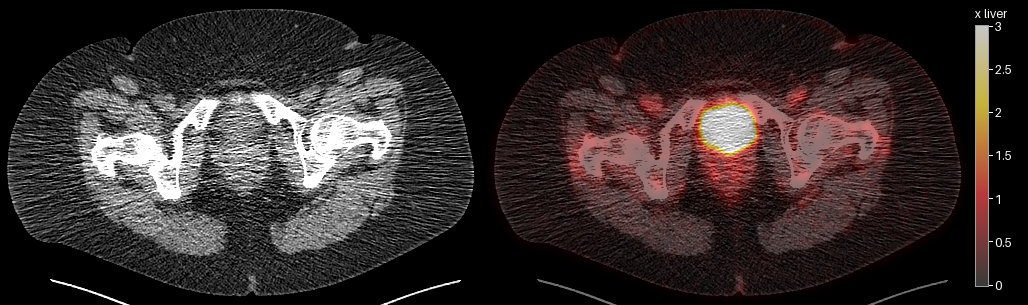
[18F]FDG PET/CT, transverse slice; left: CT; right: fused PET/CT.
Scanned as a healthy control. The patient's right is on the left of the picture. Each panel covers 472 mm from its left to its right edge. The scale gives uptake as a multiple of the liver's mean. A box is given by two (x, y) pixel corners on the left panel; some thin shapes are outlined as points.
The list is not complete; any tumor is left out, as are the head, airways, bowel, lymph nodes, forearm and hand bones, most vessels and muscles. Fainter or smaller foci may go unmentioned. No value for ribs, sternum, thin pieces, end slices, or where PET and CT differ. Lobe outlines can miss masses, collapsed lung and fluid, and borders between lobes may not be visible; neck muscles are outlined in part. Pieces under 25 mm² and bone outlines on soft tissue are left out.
The slice passes through the pelvis.
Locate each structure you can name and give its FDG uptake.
On this slice:
- Bladder: (219, 106)-(261, 136); peak above the display maximum of 3 x liver
- Left femoral artery: (312, 85)-(319, 93)
- Right femoral artery: (154, 95)-(162, 105)
- Left femoral vein: (300, 89)-(313, 102)
- Right femoral vein: (163, 97)-(174, 108)
- Left gluteus maximus: (275, 163)-(393, 251); about 0.2 x liver
- Right gluteus maximus: (91, 182)-(222, 253); about 0.2 x liver
- Left iliopsoas muscle: (321, 86)-(356, 113); about 0.2 x liver
- Right iliopsoas muscle: (127, 102)-(154, 127); about 0.2 x liver
- Left acetabulum, superior pubic ramus and ischium: outline (253, 92) (266, 92) (294, 112) (305, 122) (300, 133) (301, 142) (333, 156) (333, 164) (315, 187) (303, 186) (303, 166) (291, 122) (282, 117) (272, 124) (260, 107) (246, 101) (239, 103) (239, 95); about 0.4 x liver
- Right acetabulum, superior pubic ramus and ischium: outline (215, 96) (227, 97) (231, 102) (219, 107) (204, 128) (197, 129) (190, 123) (184, 126) (180, 132) (182, 156) (177, 177) (180, 195) (177, 199) (165, 199) (155, 191) (149, 169) (162, 159) (173, 157) (177, 128) (202, 98); about 0.4 x liver
- Left femur: (310, 114)-(390, 160); about 0.4 x liver
- Right femur: (91, 133)-(163, 177); about 0.4 x liver
On PET there is increased uptake at (213, 103)-(268, 154), in or next to the bladder (peak above the display maximum of 3 x liver). The bladder's area of uptake on PET is larger than its outline on the CT.